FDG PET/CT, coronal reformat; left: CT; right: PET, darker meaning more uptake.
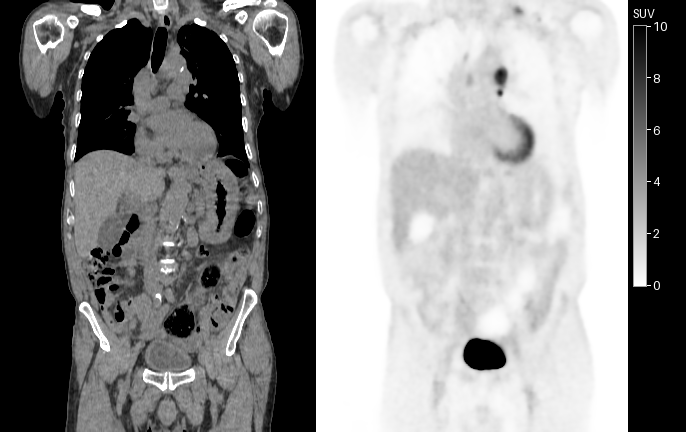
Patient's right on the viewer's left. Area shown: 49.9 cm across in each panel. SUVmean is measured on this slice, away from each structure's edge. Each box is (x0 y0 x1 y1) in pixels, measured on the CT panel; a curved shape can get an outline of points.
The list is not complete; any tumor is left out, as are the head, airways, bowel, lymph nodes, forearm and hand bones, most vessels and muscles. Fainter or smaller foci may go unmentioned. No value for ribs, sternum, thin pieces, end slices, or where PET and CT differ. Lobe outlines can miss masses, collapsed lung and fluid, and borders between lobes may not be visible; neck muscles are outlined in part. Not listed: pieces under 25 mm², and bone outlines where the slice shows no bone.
The plane lies in the middle of the trunk.
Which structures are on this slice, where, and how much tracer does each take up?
[{"structure": "bladder", "location": "(145 341 190 371)", "uptake": "peak above the display maximum of SUV 10"}, {"structure": "gallbladder", "location": "(97 214 126 248)", "uptake": "mean SUV 0.8"}, {"structure": "liver", "location": "(74 151 165 257)", "uptake": "mean SUV 2.3"}, {"structure": "lower lobe of the left lung", "location": "(233 155 248 164)"}, {"structure": "lower lobe of the right lung", "location": "(120 151 130 154)"}, {"structure": "middle lobe of the right lung", "location": "(75 121 135 159)", "uptake": "mean SUV 0.7"}, {"structure": "upper lobe of the left lung", "location": "(177 25 246 157)", "uptake": "mean SUV 0.5"}, {"structure": "upper lobe of the right lung", "location": "(79 19 151 134)", "uptake": "mean SUV 0.3"}, {"structure": "pancreas", "location": "(195 195 203 215)", "uptake": "mean SUV 1.4"}, {"structure": "spleen", "location": "(249 195 252 199)"}, {"structure": "stomach with its contents", "location": "(188 160 238 241)", "uptake": "mean SUV 1.7"}, {"structure": "heart muscle", "location": "outline 194,121 204,121 212,128 217,145 213,154 207,159 184,161 179,157 180,151 186,155 196,156 203,155 210,147 208,133 203,127 195,125", "uptake": "mean SUV 6.2"}, {"structure": "left atrium", "location": "(149 111 191 147)", "uptake": "mean SUV 2.1"}, {"structure": "right atrium", "location": "(135 130 165 159)", "uptake": "mean SUV 1.8"}, {"structure": "left ventricle", "location": "(181 125 209 155)", "uptake": "mean SUV 2.9"}, {"structure": "aorta", "location": "(167 181 189 234) and (160 54 184 76)", "uptake": "mean SUV 1.9"}, {"structure": "left common iliac artery", "location": "(165 286 174 301)"}, {"structure": "left external iliac artery", "location": "(199 346 204 352)"}, {"structure": "right iliac artery", "location": "(153 292 160 306)"}, {"structure": "right external iliac artery", "location": "(133 342 140 347)"}, {"structure": "left external iliac or femoral vein", "location": "(198 351 206 366)", "uptake": "mean SUV 1.8"}, {"structure": "right external iliac or femoral vein", "location": "outline 133,348 137,348 137,354 129,372 128,384 124,384 127,375 129,355"}, {"structure": "right common iliac vein", "location": "(149 290 154 294)"}, {"structure": "IVC", "location": "(141 205 158 280) and (140 156 153 166)", "uptake": "mean SUV 2.0"}, {"structure": "portal or splenic vein", "location": "(126 195 137 208)"}, {"structure": "pulmonary artery", "location": "outline 179,79 184,84 184,92 180,96 169,99 167,106 160,110 146,110 146,105 154,98 165,97 169,86", "uptake": "mean SUV 1.6"}, {"structure": "left gluteus medius", "location": "(249 309 267 361)", "uptake": "mean SUV 0.8"}, {"structure": "left gluteus minimus", "location": "(239 320 252 364)", "uptake": "mean SUV 0.8"}, {"structure": "right gluteus minimus", "location": "(84 320 91 343)"}, {"structure": "left iliopsoas muscle", "location": "(201 306 240 389)", "uptake": "mean SUV 0.9"}, {"structure": "right iliopsoas muscle", "location": "(98 323 128 382)", "uptake": "mean SUV 0.9"}, {"structure": "left iliac bone", "location": "outline 246,290 254,292 256,303 246,314 238,338 235,341 234,350 232,354 228,355 225,352 227,342 241,312", "uptake": "mean SUV 1.4"}, {"structure": "left pubis", "location": "(169 369 194 391)", "uptake": "mean SUV 1.2"}, {"structure": "right iliac bone", "location": "outline 82,302 86,302 90,307 96,324 107,341 108,350 104,350 101,347 90,321 84,313 80,312 79,307", "uptake": "mean SUV 1.2"}, {"structure": "right pubis", "location": "(143 369 165 391)", "uptake": "mean SUV 1.2"}, {"structure": "left clavicle", "location": "(223 0 259 11)", "uptake": "mean SUV 0.9"}, {"structure": "right clavicle", "location": "(81 5 99 17)", "uptake": "mean SUV 0.7"}, {"structure": "left humerus", "location": "(252 9 287 55)", "uptake": "mean SUV 0.4"}, {"structure": "right humerus", "location": "(33 14 63 53)", "uptake": "mean SUV 0.4"}, {"structure": "left scapula", "location": "(236 9 246 24) and (263 0 275 8)", "uptake": "mean SUV 1.1"}, {"structure": "right scapula", "location": "(66 16 77 27)", "uptake": "mean SUV 0.8"}, {"structure": "vertebrae (parts of three levels)", "location": "(152 0 167 8) and (164 242 172 245) and (165 260 171 261) and (161 269 170 271)", "uptake": "mean SUV 1.6"}, {"structure": "right ribs", "location": "(115 21 126 27) and (96 35 101 41) and (84 53 89 59) and (79 70 82 78) and (77 91 81 101) and (75 114 79 127) and (70 146 75 161) and (69 181 73 196) and (66 211 72 222)"}, {"structure": "left ribs", "location": "(194 19 204 25) and (220 35 226 41) and (233 54 238 62) and (238 74 242 82) and (240 95 245 104) and (242 118 246 131) and (245 144 251 159) and (252 174 257 187) and (258 202 261 213)"}]
There is a focus of increased uptake in the chest, left of the midline, next to the upper lobe of the left lung and the aorta (SUV up to 9.3 here), at (177 67 191 96). There is a focus of increased uptake in the lower neck, left of the midline (SUV up to 5.5 here), at (197 7 206 13).